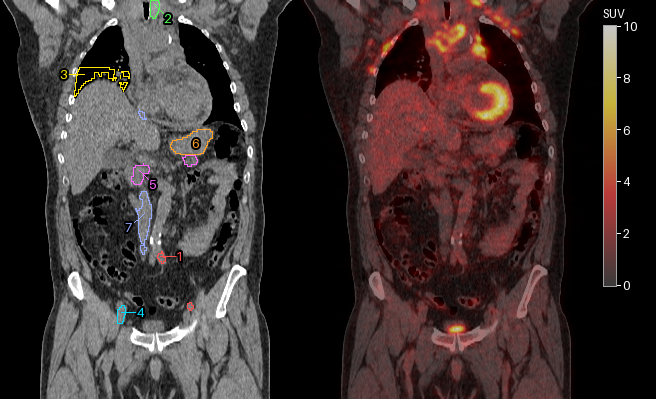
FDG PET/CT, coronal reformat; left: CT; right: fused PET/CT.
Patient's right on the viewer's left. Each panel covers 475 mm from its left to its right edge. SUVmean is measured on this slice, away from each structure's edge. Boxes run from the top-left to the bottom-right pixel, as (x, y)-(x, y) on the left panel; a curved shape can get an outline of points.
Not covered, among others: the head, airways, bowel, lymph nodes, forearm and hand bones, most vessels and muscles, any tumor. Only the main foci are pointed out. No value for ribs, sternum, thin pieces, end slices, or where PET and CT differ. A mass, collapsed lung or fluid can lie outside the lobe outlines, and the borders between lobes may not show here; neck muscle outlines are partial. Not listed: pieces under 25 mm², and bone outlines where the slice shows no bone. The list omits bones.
The plane lies in the middle of the trunk.
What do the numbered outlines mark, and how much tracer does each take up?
1: left iliac or femoral artery
2: left thyroid lobe, SUVmean 1.6, below the liver
3: right middle lobe, SUVmean 0.4, well below the liver
4: right iliac or femoral vein, SUVmean 1.2, below the liver
5: pancreas, SUVmean 1.7, similar to the liver
6: stomach, SUVmean 1.8, similar to the liver
7: inferior vena cava, SUVmean 0.9, below the liver
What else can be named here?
Urinary bladder: (142, 320)-(163, 332); peak SUV 9.4 in this picture
Gallbladder: (101, 148)-(121, 168); SUVmean 1.6, below the liver
Liver: (64, 82)-(160, 194); SUVmean 1.9
Left lower lobe: (206, 107)-(240, 128); SUVmean 0.3, well below the liver
Left upper lobe: (180, 24)-(232, 108); SUVmean 0.6, well below the liver
Right upper lobe: (80, 26)-(129, 70); SUVmean 0.5, well below the liver
Right thyroid lobe: (131, 0)-(141, 18); SUVmean 1.2, below the liver
Myocardium: outline (184, 79) (199, 79) (207, 84) (207, 89) (210, 92) (205, 113) (195, 121) (189, 121) (188, 123) (187, 121) (171, 119) (164, 113) (164, 109) (166, 109) (178, 116) (191, 116) (199, 110) (202, 94) (197, 87) (180, 87) (180, 82); SUVmean 5.1, well above the liver
Left atrium: (152, 82)-(176, 106); SUVmean 2.2, above the liver
Right atrium: (130, 86)-(157, 113); SUVmean 1.6, below the liver
Left ventricle: (166, 88)-(201, 115); SUVmean 4.1, well above the liver
Aorta: (149, 191)-(170, 252) and (148, 36)-(167, 51); SUVmean 1.5, below the liver
Right common iliac artery: (149, 253)-(156, 263)
Right external iliac artery: (115, 300)-(122, 308)
Left external iliac or femoral vein: (182, 309)-(190, 323)
Portal and splenic vein: outline (131, 146) (136, 146) (137, 154) (146, 155) (152, 159) (155, 166) (149, 166) (148, 164) (140, 162) (136, 158) (136, 155) (131, 151) and (176, 161)-(180, 164) and (122, 139)-(128, 141); SUVmean 1.9, similar to the liver
Pulmonary artery: (147, 52)-(174, 70); SUVmean 1.5, below the liver
Left gluteus medius: (240, 300)-(244, 310)
Left gluteus minimus: (229, 287)-(240, 317); SUVmean 0.9
Left iliopsoas: (192, 273)-(226, 362); SUVmean 0.8
Right iliopsoas: (82, 288)-(114, 353); SUVmean 0.9
An area of increased uptake lies in the chest, near the midline, next to the aorta, covering (125, 21)-(166, 61); peak SUV 9.0 in this picture. There is a focus of increased uptake in the chest, left of the midline, next to the left upper lobe and the pulmonary artery (peak SUV 8.7 in this picture), at (168, 32)-(188, 59). There is a focus of increased uptake in the lower neck or upper chest, left of the midline, next to the left clavicle (peak SUV 7.5 in this picture), at (165, 0)-(182, 8). Focal uptake in the chest, right of the midline, next to the right upper lobe, at (79, 37)-(91, 55): peak SUV 7.5 in this picture. Focal uptake in the chest, left of the midline, next to a left rib, at (208, 26)-(220, 36): peak SUV 6.2 in this picture. Focal uptake in the lower neck or upper chest, left of the midline, at (183, 7)-(208, 29): peak SUV 5.7 in this picture.